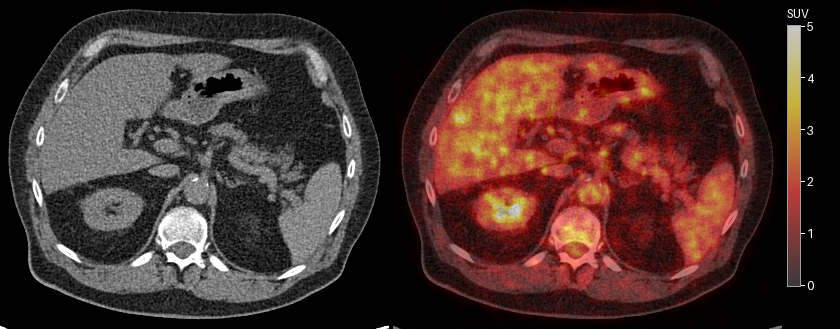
FDG PET/CT, axial view; left: CT; right: fused PET/CT.
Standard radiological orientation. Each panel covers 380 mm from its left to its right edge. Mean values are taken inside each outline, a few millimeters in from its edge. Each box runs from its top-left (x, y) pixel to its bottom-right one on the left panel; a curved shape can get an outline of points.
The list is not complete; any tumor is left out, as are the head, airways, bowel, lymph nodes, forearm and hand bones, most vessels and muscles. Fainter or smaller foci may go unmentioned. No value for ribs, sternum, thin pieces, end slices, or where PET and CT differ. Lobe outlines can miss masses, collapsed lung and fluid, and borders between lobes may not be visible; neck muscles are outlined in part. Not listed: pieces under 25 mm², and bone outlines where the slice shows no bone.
Abdomen.
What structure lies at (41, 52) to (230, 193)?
Liver, SUVmean 2.5.
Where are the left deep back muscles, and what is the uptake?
At (186, 268) to (267, 299); SUVmean 1.0.
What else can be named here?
Stomach: (165, 69) to (264, 125); SUVmean 1.7, below the liver
Aorta: (185, 179) to (210, 204); SUVmean 2.5, similar to the liver
Right kidney: (81, 188) to (144, 230); SUVmean 2.8, similar to the liver
Pancreas: outline (221, 123) (231, 123) (247, 135) (248, 143) (267, 149) (269, 154) (288, 155) (290, 164) (283, 170) (274, 162) (254, 165) (243, 161) (232, 151) (237, 144) (233, 139) (215, 136) (208, 130) and (285, 171) to (297, 179); SUVmean 2.2, similar to the liver
Left adrenal gland: (226, 177) to (245, 187)
Portal and splenic vein: outline (229, 152) (233, 152) (248, 165) (271, 169) (276, 175) (276, 185) (271, 188) (260, 181) (259, 174) (234, 167) (229, 162) and (154, 139) to (180, 153) and (282, 189) to (297, 201); SUVmean 1.9, below the liver
Inferior vena cava: (149, 163) to (179, 176); SUVmean 1.8, below the liver
Spleen: (278, 163) to (341, 264); SUVmean 2.2, similar to the liver
Right deep back muscles: (91, 265) to (174, 288); SUVmean 1.1
Left ribs: (343, 115) to (350, 136) and (348, 159) to (354, 176) and (331, 209) to (344, 231) and (210, 256) to (228, 270) and (278, 265) to (305, 278)
Vertebra: (158, 214) to (207, 268); SUVmean 2.6
Right ribs: (55, 84) to (67, 99) and (37, 126) to (43, 144) and (32, 179) to (40, 204) and (57, 245) to (79, 261) and (131, 252) to (152, 265)
On PET there is increased uptake at (102, 203) to (128, 220), in or next to the right kidney (peak above SUV 5, the top of the scale).